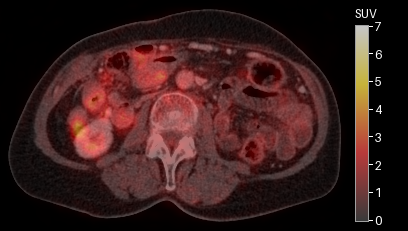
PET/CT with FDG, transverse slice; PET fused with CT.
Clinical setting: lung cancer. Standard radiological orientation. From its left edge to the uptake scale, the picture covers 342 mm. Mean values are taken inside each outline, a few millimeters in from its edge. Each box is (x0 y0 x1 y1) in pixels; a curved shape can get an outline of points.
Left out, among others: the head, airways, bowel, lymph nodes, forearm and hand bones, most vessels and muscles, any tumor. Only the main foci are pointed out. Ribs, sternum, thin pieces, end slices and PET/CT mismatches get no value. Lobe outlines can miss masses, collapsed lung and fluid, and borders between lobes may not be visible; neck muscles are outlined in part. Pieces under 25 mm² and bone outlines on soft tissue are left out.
Abdominal level.
On this slice:
Right kidney: (75 118 112 157); SUVmean 2.2
Aorta: (175 70 192 84)
Left deep back muscles: (178 158 232 202); SUVmean 0.7
Right deep back muscles: (104 155 160 196); SUVmean 0.7
Left psoas: (202 107 214 149)
Right psoas: (127 104 146 142); SUVmean 1.0
Vertebrae (parts of two levels): (145 92 197 156) and (179 135 195 156) and (153 143 189 190); SUVmean 1.6